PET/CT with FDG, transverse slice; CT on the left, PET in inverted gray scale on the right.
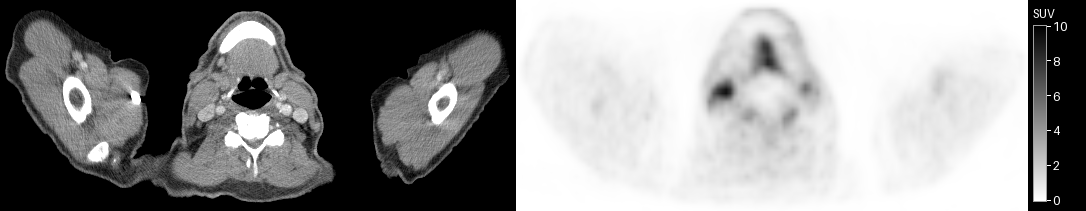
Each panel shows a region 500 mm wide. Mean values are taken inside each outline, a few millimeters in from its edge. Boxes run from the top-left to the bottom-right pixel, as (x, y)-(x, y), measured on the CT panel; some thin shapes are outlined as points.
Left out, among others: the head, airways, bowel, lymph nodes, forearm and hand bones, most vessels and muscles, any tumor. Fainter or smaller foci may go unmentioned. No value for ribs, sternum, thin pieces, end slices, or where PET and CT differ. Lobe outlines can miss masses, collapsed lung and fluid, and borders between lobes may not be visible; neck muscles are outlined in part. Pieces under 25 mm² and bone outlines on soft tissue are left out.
Level of the middle cervical spine.
Left paraspinal muscles (part) at (264, 154)-(279, 171). Right paraspinal muscles (part): (223, 159)-(240, 171). Left humerus, (428, 83)-(456, 124), mean SUV 1.1. Right humerus (63, 76)-(91, 123): mean SUV 1.1. Right scapula: (88, 142)-(108, 161). Cervical vertebrae (parts of two levels): (237, 112)-(267, 124) and (237, 117)-(268, 138) and outline (278, 129) (282, 132) (282, 142) (264, 145) (254, 161) (251, 152) (242, 144) (226, 144) (226, 135) (233, 132) (239, 135) (249, 148) (256, 149).
A focus of increased uptake lies at the level of the middle of the neck, far right of the midline, at (191, 76)-(221, 109); SUV up to 9.3 here. Focal uptake at the level of the middle of the neck, over 4 cm in front of the spine, near the midline, at (232, 34)-(270, 76): SUV up to 8.3 here. There is a focus of increased uptake at the level of the middle of the neck, left of the midline, in front of the spine (SUV up to 5.5 here), at (282, 78)-(302, 98). A focus of increased uptake lies at the level of the middle of the neck, left of the midline, next to the spine, at (266, 107)-(281, 128); SUV up to 4.7 here. Focal uptake at the level of the middle of the neck, right of the midline, next to the spine, at (225, 108)-(240, 121): SUV up to 3.9 here.